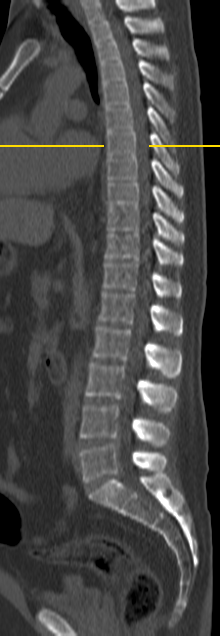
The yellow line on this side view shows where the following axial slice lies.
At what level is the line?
The line crosses the T7 vertebral body.
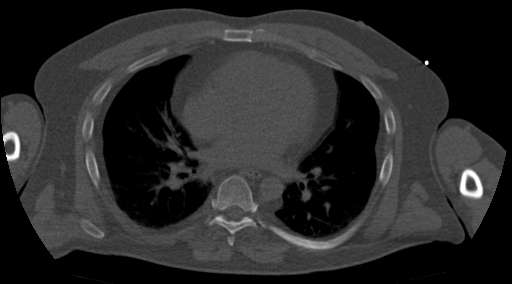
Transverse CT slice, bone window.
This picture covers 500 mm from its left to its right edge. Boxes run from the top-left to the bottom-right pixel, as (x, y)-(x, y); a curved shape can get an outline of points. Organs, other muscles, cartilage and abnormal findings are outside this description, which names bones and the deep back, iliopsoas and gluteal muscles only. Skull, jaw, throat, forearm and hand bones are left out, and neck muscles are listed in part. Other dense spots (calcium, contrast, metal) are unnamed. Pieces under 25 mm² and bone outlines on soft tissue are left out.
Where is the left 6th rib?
At (385, 110)-(394, 134).
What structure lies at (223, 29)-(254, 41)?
Sternum.
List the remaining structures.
Left 8th rib: outline (256, 207) (264, 221) (301, 240) (325, 243) (347, 234) (352, 227) (354, 230) (336, 245) (312, 248) (290, 239) (288, 241) (263, 226) (255, 215)
Left humerus: (460, 168)-(483, 200)
Left 7th rib: (380, 154)-(391, 186)
Right 7th rib: (86, 154)-(99, 188)
Right 4th rib: (127, 52)-(160, 71)
Part of T6: (228, 237)-(233, 245)
Right deep back muscles: (188, 227)-(227, 254)
Left deep back muscles: (238, 231)-(283, 257)
Right humerus: (3, 131)-(19, 161)
T7 vertebra: (215, 175)-(254, 211) and (209, 217)-(256, 233)
Left 4th rib: (320, 58)-(340, 69)
Right scapula: (83, 221)-(102, 237)
Right 5th rib: (92, 83)-(110, 103)
Right 6th rib: (83, 117)-(93, 139)
Left 5th rib: (361, 77)-(380, 99)